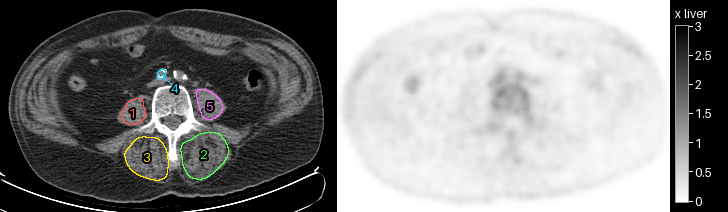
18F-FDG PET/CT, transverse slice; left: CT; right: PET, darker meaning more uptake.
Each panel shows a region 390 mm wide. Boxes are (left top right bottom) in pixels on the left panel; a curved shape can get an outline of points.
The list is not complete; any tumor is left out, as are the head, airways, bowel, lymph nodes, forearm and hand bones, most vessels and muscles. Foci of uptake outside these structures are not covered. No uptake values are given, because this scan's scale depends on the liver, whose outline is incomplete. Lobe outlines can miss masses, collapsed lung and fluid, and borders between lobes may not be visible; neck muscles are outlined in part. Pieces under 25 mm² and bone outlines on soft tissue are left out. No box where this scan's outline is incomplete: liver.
The slice passes through the abdomen.
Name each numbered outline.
1: right psoas
2: left deep back muscles
3: right deep back muscles
4: right common iliac artery
5: left psoas
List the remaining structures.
Left common iliac artery: (174 72 186 78)
Left common iliac vein: (160 77 169 83)
Right common iliac vein: (149 80 158 86)
Vertebra: outline 172,85 185,89 192,115 201,124 198,129 190,128 177,138 176,159 173,161 169,159 169,140 164,133 155,127 151,132 139,130 153,116 152,102 156,90